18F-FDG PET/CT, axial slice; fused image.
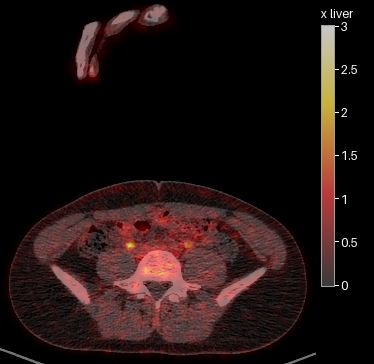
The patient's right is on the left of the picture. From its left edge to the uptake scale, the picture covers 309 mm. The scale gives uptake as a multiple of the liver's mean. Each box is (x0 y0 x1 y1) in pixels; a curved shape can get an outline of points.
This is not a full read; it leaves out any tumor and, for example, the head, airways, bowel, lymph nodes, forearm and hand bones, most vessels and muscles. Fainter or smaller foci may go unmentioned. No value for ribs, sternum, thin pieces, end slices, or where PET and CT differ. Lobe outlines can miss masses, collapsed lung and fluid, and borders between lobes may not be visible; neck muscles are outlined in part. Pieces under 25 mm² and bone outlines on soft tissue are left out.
Lower abdomen, at the iliac crests.
The left common iliac artery is at (169 243 178 249). The right common iliac artery is at (146 238 156 246). Left iliac vein: (148 244 167 249). The right iliac vein is at (136 246 144 254). The left deep back muscles are at (163 298 219 340), mean uptake 0.3 times the liver's. Right deep back muscles (91 293 151 337): mean uptake 0.3 times the liver's. The left psoas is at (183 249 224 283), mean uptake 0.4 times the liver's. Right psoas (96 247 136 280): mean uptake 0.3 times the liver's. The left ilium is at outline 260,267 265,267 265,271 259,277 240,289 225,305 219,306 216,298 223,289, mean uptake 0.7 times the liver's. The right ilium is at outline 52,264 76,279 87,290 87,305 80,302 80,299 55,275 51,268, mean uptake 0.6 times the liver's. Vertebrae (parts of two levels) (116 250 199 295) and (169 295 176 300): mean uptake 1.1 times the liver's.